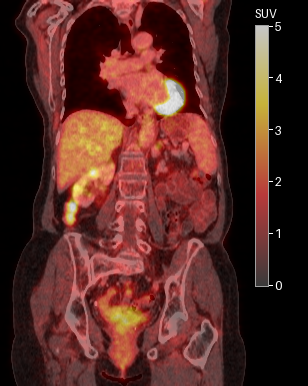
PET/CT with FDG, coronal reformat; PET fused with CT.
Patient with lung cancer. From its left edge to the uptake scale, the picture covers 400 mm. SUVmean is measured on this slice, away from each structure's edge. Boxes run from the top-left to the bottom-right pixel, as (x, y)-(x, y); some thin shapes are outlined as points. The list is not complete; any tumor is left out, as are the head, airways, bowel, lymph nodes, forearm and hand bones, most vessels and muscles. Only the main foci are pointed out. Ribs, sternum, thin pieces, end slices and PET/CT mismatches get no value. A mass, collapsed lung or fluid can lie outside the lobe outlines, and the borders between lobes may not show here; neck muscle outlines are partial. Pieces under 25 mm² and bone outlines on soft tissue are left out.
The plane lies in the middle of the trunk.
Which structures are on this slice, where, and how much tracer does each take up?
| Structure | Location | Uptake |
|---|---|---|
| left adrenal gland | (158, 142)-(161, 145) | - |
| right adrenal gland | (113, 141)-(120, 149) | - |
| urinary bladder | (116, 315)-(140, 319) | - |
| left kidney | (151, 146)-(159, 156) | - |
| right kidney | outline (109, 163) (112, 163) (115, 167) (110, 183) (103, 185) (102, 179) (88, 181) (82, 187) (82, 196) (94, 198) (86, 207) (78, 205) (72, 196) (76, 182) (84, 174) | SUVmean 2.7, similar to the liver |
| liver | (56, 111)-(122, 194) | SUVmean 2.6 |
| left lower lobe | (185, 107)-(201, 113) | - |
| right lower lobe | (62, 90)-(124, 119) | SUVmean 0.5, well below the liver |
| right middle lobe | (65, 73)-(108, 95) | SUVmean 0.5, well below the liver |
| left upper lobe | (139, 2)-(198, 108) | SUVmean 0.6, well below the liver |
| right upper lobe | (64, 7)-(119, 80) | SUVmean 0.5, well below the liver |
| pancreas | (179, 154)-(190, 162) | - |
| spleen | (185, 114)-(215, 175) | SUVmean 2.0, below the liver |
| stomach | (160, 116)-(190, 141) | SUVmean 1.8, below the liver |
| myocardium | (156, 82)-(181, 113) | above SUV 5, the top of the scale |
| left atrium | (121, 73)-(162, 106) | SUVmean 2.0, below the liver |
| right atrium | (125, 101)-(132, 110) | - |
| left ventricle | (156, 86)-(173, 106) | SUVmean 3.0, above the liver |
| aorta | (139, 122)-(154, 147) and (132, 34)-(152, 48) | SUVmean 2.0, below the liver |
| inferior vena cava | (125, 105)-(137, 117) | - |
| portal and splenic vein | (171, 142)-(188, 156) | - |
| pulmonary artery | (105, 49)-(153, 74) | SUVmean 1.9, below the liver |
| right gluteus maximus | (32, 292)-(47, 331) and (46, 358)-(57, 381) | SUVmean 0.6 |
| left gluteus medius | (191, 249)-(220, 318) | SUVmean 0.7 |
| right gluteus medius | (38, 238)-(69, 312) | SUVmean 0.8 |
| left gluteus minimus | (184, 272)-(196, 318) | SUVmean 0.9 |
| right gluteus minimus | (62, 281)-(70, 306) | - |
| left psoas | (147, 182)-(161, 239) | SUVmean 0.7 |
| left iliacus | (169, 247)-(184, 271) | SUVmean 0.8 |
| right psoas | (97, 180)-(115, 226) | SUVmean 1.0 |
| left ilium and acetabulum | outline (191, 238) (197, 238) (203, 244) (190, 260) (183, 279) (183, 304) (187, 316) (185, 319) (178, 320) (176, 334) (170, 336) (161, 344) (158, 340) (158, 330) (160, 329) (160, 319) (166, 301) (165, 281) (185, 261) (187, 245) | SUVmean 0.9 |
| left inferior pubic (ischiopubic) ramus and ischium | (146, 347)-(157, 359) | SUVmean 0.8 |
| right ilium, acetabulum and ischium | (64, 232)-(96, 359) | SUVmean 0.9 |
| sacrum | (90, 251)-(143, 282) | SUVmean 1.2 |
| right clavicle | (42, 0)-(72, 10) | SUVmean 0.9 |
| left femur | (183, 320)-(217, 368) and (174, 319)-(185, 331) | SUVmean 0.6 |
| left scapula | (187, 0)-(202, 18) | SUVmean 1.0 |
| right scapula | outline (59, 7) (67, 11) (67, 14) (63, 20) (56, 24) (55, 31) (50, 39) (50, 85) (54, 103) (53, 111) (50, 110) (48, 100) (49, 37) (46, 21) (48, 17) (56, 14) and (28, 0)-(42, 16) | SUVmean 0.8 |
| vertebrae (parts of 8 levels) | (112, 0)-(131, 14) and (119, 13)-(127, 18) and (123, 142)-(141, 155) and (118, 157)-(145, 175) and (119, 180)-(145, 198) and (114, 200)-(143, 211) and (108, 215)-(122, 229) and (135, 219)-(145, 231) and (99, 234)-(121, 248) and (137, 240)-(150, 252) and (122, 249)-(138, 256) | SUVmean 1.4 |
| right ribs | (87, 0)-(100, 6) and (66, 19)-(73, 29) and (62, 34)-(65, 44) and (60, 49)-(63, 59) and (60, 64)-(63, 72) and (60, 77)-(63, 85) and (62, 90)-(64, 98) and (60, 107)-(63, 119) and (56, 131)-(59, 143) and (51, 167)-(54, 177) | - |
| left ribs | (150, 0)-(161, 1) and (177, 9)-(184, 18) and (187, 24)-(192, 33) and (189, 37)-(194, 48) and (193, 54)-(196, 65) and (193, 71)-(198, 80) and (195, 86)-(201, 96) and (199, 105)-(206, 117) and (211, 137)-(216, 145) and (217, 174)-(220, 185) | - |
On PET there is increased uptake at (115, 315)-(119, 318) and (123, 319)-(127, 323), in or next to the urinary bladder (brightest of these: peak SUV 4.3 in this picture). Increased uptake in or close to the right kidney lies at (90, 169)-(95, 175); peak above SUV 5, the top of the scale.
Further areas of uptake in the abdomen or pelvis: (68, 202)-(75, 220); peak above SUV 5, the top of the scale.